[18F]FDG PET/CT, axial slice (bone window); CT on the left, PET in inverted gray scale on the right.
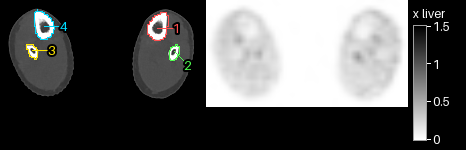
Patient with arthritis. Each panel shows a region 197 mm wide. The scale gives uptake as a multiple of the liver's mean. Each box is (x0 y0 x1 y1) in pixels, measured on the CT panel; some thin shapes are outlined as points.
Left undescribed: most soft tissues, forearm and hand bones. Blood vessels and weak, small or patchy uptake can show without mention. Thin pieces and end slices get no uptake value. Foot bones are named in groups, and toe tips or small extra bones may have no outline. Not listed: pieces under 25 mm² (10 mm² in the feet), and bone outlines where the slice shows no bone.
Lower legs.
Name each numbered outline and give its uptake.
1: left tibia, mean uptake 0.1 times the liver's
2: left fibula
3: right fibula
4: right tibia, mean uptake 0.1 times the liver's